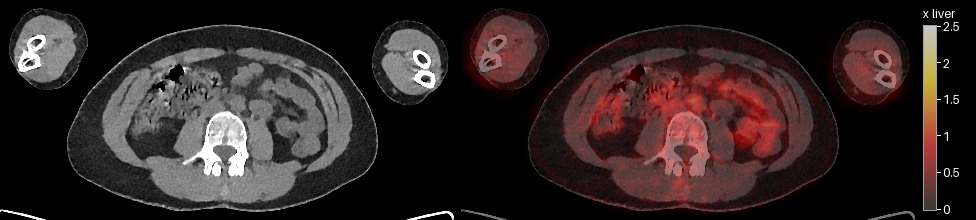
FDG PET/CT, axial slice; CT on the left, PET fused with CT on the right.
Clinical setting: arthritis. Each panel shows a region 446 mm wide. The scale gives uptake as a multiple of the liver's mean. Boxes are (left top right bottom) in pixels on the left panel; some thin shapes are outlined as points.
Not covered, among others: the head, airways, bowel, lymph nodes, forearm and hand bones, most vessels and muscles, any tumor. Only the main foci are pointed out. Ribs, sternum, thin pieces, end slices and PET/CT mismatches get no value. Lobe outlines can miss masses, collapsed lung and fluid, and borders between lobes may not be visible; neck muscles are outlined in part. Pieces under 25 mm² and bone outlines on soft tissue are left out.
The slice passes through the abdomen.
Anatomy and uptake:
Aorta: (230 97 246 111)
Left deep back muscles: (232 165 289 201); mean uptake 0.2 times the liver's
Right deep back muscles: (157 165 219 200); mean uptake 0.3 times the liver's
Left psoas: (247 119 271 158); mean uptake 0.2 times the liver's
Right psoas: (177 118 202 153); mean uptake 0.3 times the liver's
Vertebrae (parts of two levels): (200 111 246 175) and (212 162 220 175) and (229 162 237 175); mean uptake 0.6 times the liver's